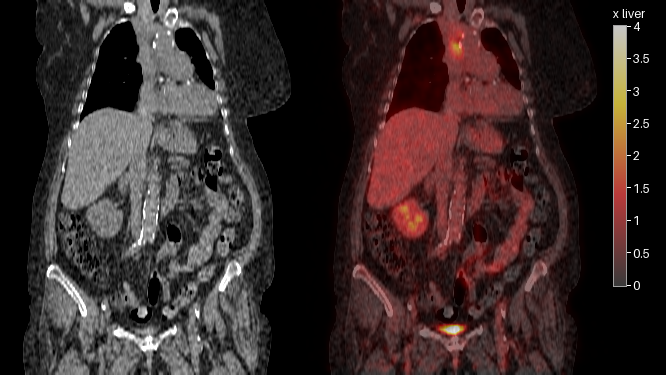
PET/CT with FDG, coronal reformat; CT on the left, PET fused with CT on the right.
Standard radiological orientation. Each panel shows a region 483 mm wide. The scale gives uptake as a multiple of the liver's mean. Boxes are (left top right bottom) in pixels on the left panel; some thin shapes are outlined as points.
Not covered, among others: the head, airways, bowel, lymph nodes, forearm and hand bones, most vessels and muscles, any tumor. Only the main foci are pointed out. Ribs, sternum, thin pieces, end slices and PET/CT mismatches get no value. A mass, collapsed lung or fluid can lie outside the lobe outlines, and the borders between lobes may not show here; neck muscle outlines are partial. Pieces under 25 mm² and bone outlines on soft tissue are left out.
The plane lies in the middle of the trunk.
Anatomy and uptake:
Urinary bladder: (134 328 157 333); peak over 4 x liver, where the scale ends
Right kidney: (86 197 121 236); mean uptake 1.6 times the liver's
Liver: (61 109 151 208) and (174 122 181 124); mean uptake on this slice 1.1 times the whole liver's mean
Right lower lobe: (81 97 134 118); mean uptake 0.5 times the liver's
Right middle lobe: (88 72 140 99); mean uptake 0.4 times the liver's
Left upper lobe: (175 28 214 86); mean uptake 0.3 times the liver's
Right upper lobe: (95 22 140 74); mean uptake 0.3 times the liver's
Pancreas: (172 156 190 171); mean uptake 0.5 times the liver's
Stomach: (158 125 196 152); mean uptake 0.8 times the liver's
Left thyroid lobe: (157 0 168 15)
Right thyroid lobe: (141 0 154 21)
Myocardium: outline 182,81 195,81 196,84 204,84 205,87 209,87 216,100 216,108 213,115 208,115 207,118 188,118 187,115 172,115 172,112 168,111 166,108 167,100 172,106 176,106 177,109 184,109 185,112 209,112 212,108 211,97 204,90 201,90 200,86 191,86 190,90 179,90 177,84 181,84
Right atrium: (139 84 164 111); mean uptake 0.8 times the liver's
Left ventricle: (166 87 211 111); mean uptake 0.7 times the liver's
Aorta: (142 172 158 233) and (155 34 173 52); mean uptake 0.8 times the liver's
Left external iliac or femoral artery: (194 303 200 318)
Left common iliac artery: (148 234 153 243)
Right iliac artery: (126 234 148 255)
Right external iliac or femoral artery: (101 297 107 308)
Left external iliac or femoral vein: (188 309 195 336)
Right external iliac or femoral vein: (104 306 110 318)
Inferior vena cava: (128 141 144 233) and (137 106 153 127)
Portal and splenic vein: (168 159 171 161)
Pulmonary artery: (161 53 190 77); mean uptake 0.7 times the liver's
Right gluteus medius: (48 291 61 321); mean uptake 0.3 times the liver's
Left gluteus minimus: (227 281 233 286)
Right gluteus minimus: (55 281 74 315); mean uptake 0.3 times the liver's
Left iliopsoas: (204 275 223 327); mean uptake 0.3 times the liver's
Right iliopsoas: outline 72,281 74,284 78,284 82,291 89,294 91,299 97,303 100,312 99,318 96,319 91,328 91,343 88,349 83,349 79,340 79,331 82,328 86,328 88,324 88,312; mean uptake 0.4 times the liver's
Left ilium: (219 259 240 290); mean uptake 0.5 times the liver's
Left pubic bone: outline 174,325 176,328 174,333 169,333 168,336 164,336 156,349 150,349 150,337 156,337 156,340 158,341 161,334 165,334 166,331 169,331 170,328 174,327
Right ilium: outline 49,266 57,266 61,274 72,284 84,303 85,315 81,315 78,303 75,302 70,293 67,293 64,284 56,280 55,277 47,277; mean uptake 0.6 times the liver's
Right pubic bone: outline 116,328 122,328 123,331 128,331 129,334 134,334 135,337 147,337 148,349 141,349 138,343 135,343 134,340 128,340 127,336 117,336 114,333
Left clavicle: (164 9 176 27)
Right clavicle: (125 3 133 11)
Right ribs: (119 19 126 24) and (105 31 108 36) and (92 62 94 71) and (87 78 90 83) and (83 91 86 99) and (78 103 82 111) and (74 122 77 127) and (68 141 70 146) and (62 162 64 171)
Left ribs: (180 22 190 27) and (206 53 209 58) and (213 69 215 74) and (215 81 217 86) and (217 97 220 102) and (221 109 225 118) and (225 125 228 133) and (230 147 232 155)
On PET there is increased uptake at (96 206 100 211), (103 222 108 227) and (110 216 114 221), in or next to the right kidney (highest among them: peak uptake 2.3 times the liver's mean).
A focus of increased uptake lies in the chest, left of the midline, next to the aorta, at (144 37 154 58); peak uptake 2.6 times the liver's mean. A focus of increased uptake lies in the chest, left of the midline, next to the aorta, at (151 31 155 36); peak uptake 1.7 times the liver's mean.